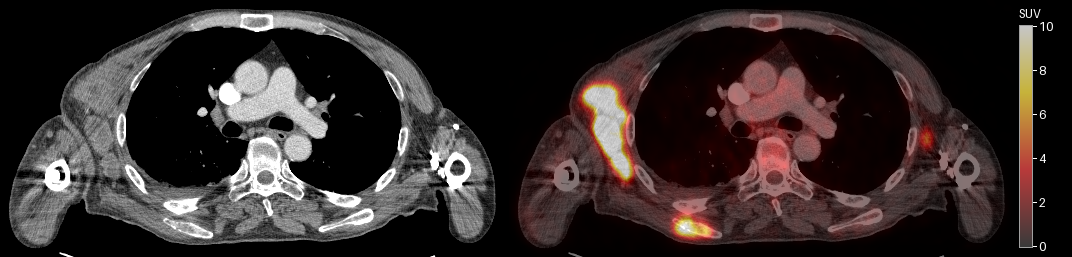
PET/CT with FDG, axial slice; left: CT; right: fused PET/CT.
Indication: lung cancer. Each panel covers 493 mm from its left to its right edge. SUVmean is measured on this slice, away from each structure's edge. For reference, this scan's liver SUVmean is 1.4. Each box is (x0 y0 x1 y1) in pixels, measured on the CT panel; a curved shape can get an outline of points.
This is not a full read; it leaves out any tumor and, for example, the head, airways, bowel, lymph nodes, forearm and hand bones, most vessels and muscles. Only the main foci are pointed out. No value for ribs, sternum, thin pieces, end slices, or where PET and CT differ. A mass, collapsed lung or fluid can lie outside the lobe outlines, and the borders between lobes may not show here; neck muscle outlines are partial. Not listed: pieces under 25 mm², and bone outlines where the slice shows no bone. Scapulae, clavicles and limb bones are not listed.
The slice passes through the chest.
[{"structure": "left lower lobe", "location": "(290 140 388 194)", "uptake": "SUVmean about 0.4, well below the liver"}, {"structure": "right lower lobe", "location": "(133 134 246 193)", "uptake": "SUVmean about 0.7, below the liver"}, {"structure": "left upper lobe", "location": "(269 29 400 165)", "uptake": "SUVmean about 0.3, well below the liver"}, {"structure": "right upper lobe", "location": "(127 27 269 157)", "uptake": "SUVmean about 0.3, well below the liver"}, {"structure": "aorta", "location": "(235 60 268 93) and (284 134 311 160)", "uptake": "SUVmean about 1.4, similar to the liver"}, {"structure": "pulmonary artery", "location": "outline 278,67 286,67 294,75 295,96 325,124 322,134 307,133 280,110 254,119 233,119 226,113 227,107 236,101 263,91", "uptake": "SUVmean about 1.6, similar to the liver"}, {"structure": "left deep back muscles", "location": "(273 197 309 219)", "uptake": "SUVmean about 0.8"}, {"structure": "right deep back muscles", "location": "(218 197 262 220)", "uptake": "SUVmean about 0.7"}, {"structure": "sternum", "location": "(240 14 274 31)"}, {"structure": "vertebrae (parts of two levels)", "location": "(250 137 275 146) and (229 155 303 200) and (263 198 271 214)", "uptake": "SUVmean about 1.2"}, {"structure": "right ribs", "location": "(130 64 149 90) and (116 115 125 146) and (226 161 247 188) and (127 166 146 193) and (166 198 197 213)"}, {"structure": "left ribs", "location": "(386 72 403 99) and (398 129 406 154) and (282 162 304 188) and (375 169 394 191) and (318 189 359 205)"}]
An area of increased uptake lies in the chest, right of the midline, next to a right rib, covering (70 80 125 185); peak over SUV 10, where the scale ends. There is a focus of increased uptake in the chest, right of the midline, next to a right rib (peak over SUV 10, where the scale ends), at (162 211 204 239). Focal uptake in the chest, left of the midline, next to a left rib, at (411 128 423 148): peak SUV 5.0 in this picture.